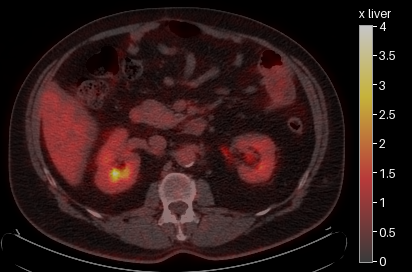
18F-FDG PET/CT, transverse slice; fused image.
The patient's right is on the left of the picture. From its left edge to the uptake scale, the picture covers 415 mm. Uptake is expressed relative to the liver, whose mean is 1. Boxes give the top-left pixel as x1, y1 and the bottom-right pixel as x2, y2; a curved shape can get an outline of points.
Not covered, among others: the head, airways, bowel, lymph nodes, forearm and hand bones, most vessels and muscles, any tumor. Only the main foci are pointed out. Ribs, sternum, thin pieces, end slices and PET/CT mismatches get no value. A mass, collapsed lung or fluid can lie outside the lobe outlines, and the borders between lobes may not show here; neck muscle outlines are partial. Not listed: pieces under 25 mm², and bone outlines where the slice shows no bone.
Abdomen.
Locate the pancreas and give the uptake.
At x1=144 y1=99 x2=179 y2=128; mean uptake 0.6 times the liver's.
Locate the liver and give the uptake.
At x1=36 y1=81 x2=98 y2=185; mean uptake on this slice 1.0 times the whole liver's mean.
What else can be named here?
Aorta: x1=176 y1=148 x2=195 y2=166; mean uptake 0.7 times the liver's
Inferior vena cava: x1=149 y1=135 x2=166 y2=149
Left kidney: x1=233 y1=134 x2=275 y2=183; mean uptake 1.0 times the liver's
Right ribs: x1=44 y1=170 x2=54 y2=185 and x1=87 y1=209 x2=100 y2=217
Left psoas: x1=197 y1=181 x2=212 y2=204
Right deep back muscles: x1=109 y1=217 x2=174 y2=246; mean uptake 0.2 times the liver's
Left deep back muscles: x1=188 y1=214 x2=246 y2=244; mean uptake 0.2 times the liver's
Right psoas: x1=146 y1=184 x2=157 y2=207
Left ribs: x1=299 y1=172 x2=307 y2=187 and x1=257 y1=208 x2=269 y2=215
Right kidney: x1=95 y1=129 x2=140 y2=193; mean uptake 1.3 times the liver's
Vertebrae (parts of two levels): x1=158 y1=173 x2=198 y2=224 and x1=181 y1=214 x2=190 y2=221 and x1=166 y1=215 x2=175 y2=222 and x1=177 y1=229 x2=184 y2=239
On PET there is increased uptake at x1=110 y1=168 x2=128 y2=181, in or next to the right kidney (peak uptake 3.8 times the liver's mean).